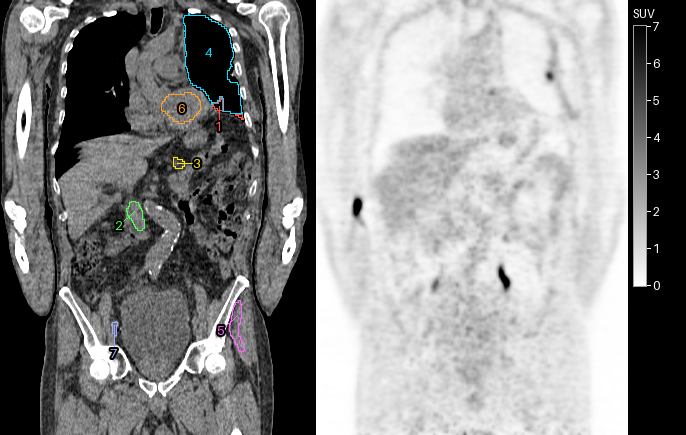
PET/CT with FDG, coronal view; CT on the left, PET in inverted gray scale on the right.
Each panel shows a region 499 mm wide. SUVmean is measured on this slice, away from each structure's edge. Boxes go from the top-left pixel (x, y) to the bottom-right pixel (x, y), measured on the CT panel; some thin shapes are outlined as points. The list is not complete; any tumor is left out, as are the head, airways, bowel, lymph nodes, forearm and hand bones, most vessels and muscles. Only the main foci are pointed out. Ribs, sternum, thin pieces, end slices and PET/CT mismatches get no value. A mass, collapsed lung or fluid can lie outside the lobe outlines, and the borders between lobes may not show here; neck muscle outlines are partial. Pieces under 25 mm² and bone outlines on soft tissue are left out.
The plane lies in the middle of the trunk.
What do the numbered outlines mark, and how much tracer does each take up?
1: left lower lobe
2: inferior vena cava, SUVmean 1.4, below the liver
3: pancreas, SUVmean 0.7, well below the liver
4: left upper lobe, SUVmean 0.4, well below the liver
5: left gluteus minimus, SUVmean 1.0
6: left ventricle, SUVmean 1.6, below the liver
7: right iliac vein
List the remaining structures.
Urinary bladder: (117, 283) to (188, 378); peak SUV 3.3 in this picture
Right kidney: (102, 221) to (107, 226)
Liver: outline (155, 137) (170, 138) (161, 143) (146, 157) (146, 171) (141, 177) (137, 177) (131, 185) (122, 186) (116, 181) (111, 183) (102, 179) (95, 184) (96, 187) (101, 187) (102, 189) (94, 205) (91, 206) (95, 208) (97, 218) (76, 239) (72, 239) (68, 233) (68, 212) (63, 205) (59, 183) (59, 178) (63, 172) (75, 165) (85, 154) (88, 156) (92, 152) (103, 148) (126, 144) (138, 139) (154, 139); SUVmean 2.0
Right lower lobe: outline (71, 97) (83, 97) (91, 101) (92, 104) (89, 107) (91, 111) (99, 114) (105, 120) (111, 120) (117, 126) (123, 127) (123, 130) (112, 132) (111, 134) (110, 132) (104, 132) (103, 134) (74, 138) (67, 149) (64, 150) (64, 156) (67, 159) (69, 168) (65, 168) (56, 177) (56, 150) (62, 132) (65, 107); SUVmean 0.2, well below the liver
Right middle lobe: (65, 79) to (128, 128); SUVmean 0.4, well below the liver
Right upper lobe: (65, 13) to (144, 85); SUVmean 0.4, well below the liver
Stomach: (182, 129) to (207, 147); SUVmean 1.9, similar to the liver
Myocardium: outline (180, 86) (195, 86) (207, 96) (207, 113) (199, 123) (191, 128) (173, 128) (167, 125) (162, 115) (162, 112) (164, 112) (173, 122) (184, 124) (193, 120) (201, 110) (201, 101) (195, 93) (191, 91) (173, 93) (173, 90); SUVmean 1.2, below the liver
Right atrium: (124, 92) to (160, 132); SUVmean 1.7, similar to the liver
Aorta: (143, 199) to (179, 267) and (137, 36) to (172, 102); SUVmean 1.6, below the liver
Left common iliac artery: (149, 266) to (158, 278)
Left iliac artery: (192, 315) to (195, 323)
Right common iliac artery: (140, 266) to (149, 273)
Left iliac vein: (192, 324) to (194, 333)
Portal and splenic vein: (167, 167) to (170, 170)
Pulmonary artery: (152, 56) to (175, 78); SUVmean 1.7, similar to the liver
Left gluteus medius: (241, 294) to (252, 346); SUVmean 0.9
Right gluteus medius: (57, 317) to (67, 350); SUVmean 1.0
Right gluteus minimus: (63, 304) to (79, 351); SUVmean 0.9
Left iliopsoas: (194, 281) to (232, 336) and (215, 364) to (235, 395); SUVmean 1.0
Right iliopsoas: (75, 296) to (111, 344) and (81, 379) to (99, 398); SUVmean 1.1
Left hip bone: outline (238, 276) (245, 277) (248, 284) (240, 291) (230, 309) (226, 327) (224, 328) (224, 342) (221, 348) (208, 352) (207, 359) (199, 372) (197, 370) (195, 372) (190, 372) (189, 370) (180, 372) (177, 375) (179, 378) (174, 385) (164, 396) (161, 395) (158, 389) (159, 382) (165, 381) (175, 374) (194, 341) (205, 339) (211, 333) (220, 311) (227, 303); SUVmean 1.2
Right hip bone around the acetabulum: outline (62, 287) (69, 289) (76, 305) (91, 326) (99, 344) (116, 345) (121, 349) (127, 358) (130, 372) (121, 378) (112, 378) (112, 373) (107, 367) (99, 359) (91, 357) (84, 344) (84, 334) (79, 322) (70, 306) (59, 293); SUVmean 1.1
Right pubic bone: (138, 379) to (155, 396); SUVmean 1.2
Left clavicle: (227, 0) to (243, 3)
Right clavicle: (60, 0) to (71, 5)
Left femur: (205, 351) to (224, 374) and (231, 426) to (240, 434); SUVmean 0.8
Right femur: (90, 360) to (108, 380); SUVmean 0.8
Left humerus: (258, 0) to (288, 132) and (283, 197) to (302, 216); SUVmean 0.6
Right humerus: (16, 82) to (30, 158) and (20, 6) to (44, 33) and (5, 199) to (25, 220); SUVmean 0.6
Left scapula: (237, 2) to (257, 14); SUVmean 1.0
Right scapula: (40, 4) to (67, 33) and (25, 0) to (34, 1); SUVmean 1.0
Right ribs: (103, 11) to (116, 16) and (84, 17) to (95, 23) and (70, 30) to (77, 36) and (65, 43) to (71, 51) and (62, 62) to (66, 72) and (61, 88) to (66, 96) and (59, 111) to (64, 125) and (51, 142) to (57, 153) and (53, 178) to (58, 192) and (59, 212) to (66, 220)
Left ribs: (188, 9) to (199, 12) and (211, 15) to (219, 21) and (228, 28) to (236, 35) and (232, 43) to (238, 51) and (235, 64) to (240, 74) and (239, 88) to (245, 98) and (244, 112) to (250, 126) and (252, 146) to (257, 155) and (250, 182) to (255, 194)
Focal uptake in the left lung field, in or next to the left upper lobe, at (230, 71) to (237, 80): peak SUV 5.7 in this picture.
There is also increased uptake at (37, 197) to (45, 216) (peak above SUV 7, the top of the scale), outside the named organs. Uptake is also increased at (182, 266) to (193, 290) and (117, 281) to (121, 288) (brightest of these: peak above SUV 7, the top of the scale).